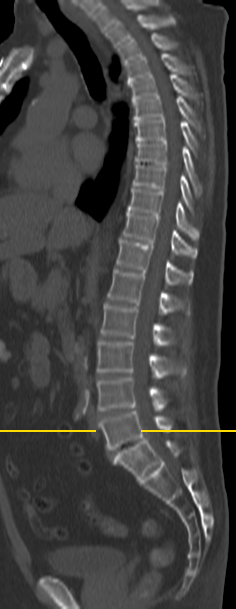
Sagittal CT along the spine; the yellow line, broken over the vertebra, marks the level of the next picture.
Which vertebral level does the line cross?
The line runs through the body of L5.
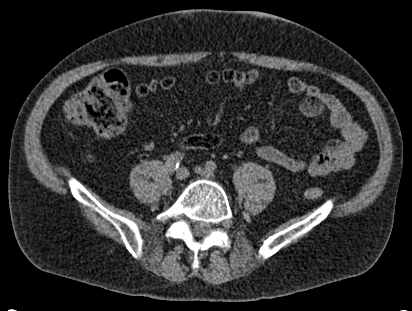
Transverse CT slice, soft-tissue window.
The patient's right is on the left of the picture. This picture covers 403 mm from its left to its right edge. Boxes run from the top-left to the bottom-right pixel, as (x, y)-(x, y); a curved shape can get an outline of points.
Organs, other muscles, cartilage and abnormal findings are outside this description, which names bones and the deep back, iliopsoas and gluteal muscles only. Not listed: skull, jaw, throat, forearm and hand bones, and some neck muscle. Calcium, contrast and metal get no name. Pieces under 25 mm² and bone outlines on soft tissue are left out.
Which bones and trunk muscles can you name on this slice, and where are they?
Structures:
L5 vertebra: (157, 180)-(230, 222) and outline (184, 225) (186, 226) (187, 231) (189, 232) (189, 234) (190, 235) (190, 241) (193, 243) (198, 243) (198, 244) (200, 245) (200, 247) (201, 248) (202, 247) (202, 245) (204, 244) (205, 240) (206, 240) (207, 238) (213, 233) (213, 232) (215, 232) (215, 233) (218, 235) (219, 237) (220, 237) (221, 242) (223, 243) (223, 245) (210, 245) (209, 247) (207, 248) (201, 248) (199, 247) (198, 248) (198, 250) (196, 251) (196, 261) (198, 262) (198, 265) (197, 265) (196, 267) (193, 267) (193, 262) (194, 261) (194, 251) (193, 249) (188, 247) (187, 243) (185, 242) (181, 237) (174, 237) (173, 236) (173, 235)
Left ilium: outline (327, 200) (332, 200) (332, 208) (320, 222) (293, 237) (270, 256) (264, 259) (259, 256) (259, 249) (268, 237) (303, 220)
Right ilium: outline (71, 177) (100, 205) (135, 223) (143, 240) (140, 257) (134, 257) (128, 250) (115, 225) (73, 196) (68, 184)
Left deep back muscles: (204, 245)-(253, 282)
Right deep back muscles: (147, 235)-(189, 279)
Right gluteus medius: (77, 206)-(119, 242)
Left psoas: (233, 165)-(272, 213)
Right psoas: (131, 161)-(169, 202)